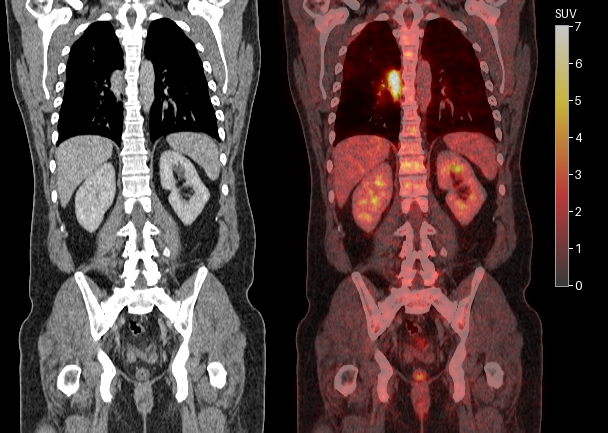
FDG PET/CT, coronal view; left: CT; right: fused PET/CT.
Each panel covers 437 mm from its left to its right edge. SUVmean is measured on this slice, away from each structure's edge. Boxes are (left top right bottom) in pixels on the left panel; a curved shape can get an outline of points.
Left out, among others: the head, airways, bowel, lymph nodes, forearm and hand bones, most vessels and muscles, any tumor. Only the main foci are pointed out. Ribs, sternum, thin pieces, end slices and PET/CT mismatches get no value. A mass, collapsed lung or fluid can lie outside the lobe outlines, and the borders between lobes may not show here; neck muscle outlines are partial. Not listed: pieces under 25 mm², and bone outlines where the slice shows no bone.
The plane lies in the back part of the trunk.
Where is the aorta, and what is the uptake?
At (140 60 154 115); SUVmean 1.4.
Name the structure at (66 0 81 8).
Right clavicle, SUVmean 0.5.
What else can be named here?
Right femur: (57 364 79 396); SUVmean 0.9
Right psoas: (110 195 121 230); SUVmean 1.2
Left scapula: outline 189,0 206,0 211,6 221,7 222,9 218,27 226,67 225,91 223,91 225,67 217,41 208,22 199,14 190,12 188,8; SUVmean 1.3
Spleen: (166 133 219 181); SUVmean 1.9
Right hip bone: (96 349 114 402); SUVmean 1.5
Right iliacus: (87 279 99 295)
Liver: (55 135 112 207); SUVmean 2.0
Left upper lobe: (144 19 202 70); SUVmean 0.8
Right scapula: outline 63,6 70,7 70,16 65,23 60,23 54,28 48,39 45,54 46,72 44,83 48,94 47,98 43,89 42,34 37,21 50,13 52,7; SUVmean 1.2
Left iliacus: (178 279 192 297)
Right upper lobe: (65 21 123 78); SUVmean 0.9
Left ilium and ischium: outline 201,266 204,266 207,271 196,294 192,309 191,331 187,339 189,353 184,364 187,389 184,398 178,402 175,396 177,382 172,372 172,364 183,342 183,336 176,329 174,319 180,306 195,290 197,274; SUVmean 1.6
Right gluteus maximus: (67 418 84 432) and (40 334 51 350); SUVmean 0.5
Right lower lobe: (57 75 121 145); SUVmean 0.4
Right gluteus medius: (48 277 82 366); SUVmean 0.7
Left gluteus maximus: (200 407 224 432) and (230 347 240 376); SUVmean 0.7
Left kidney: (159 150 209 224); SUVmean 2.4
Left lower lobe: (146 54 218 140); SUVmean 0.8
Sacrum: (101 285 178 325); SUVmean 1.7
Left humerus: (207 0 228 6)
Right humerus: (26 0 51 20); SUVmean 0.9
Right deep back muscles: (115 0 120 1)
Right ilium: outline 75,272 81,272 107,324 106,331 97,340 94,340 91,336 90,319 75,280; SUVmean 1.5
Vertebrae (parts of 16 levels): (148 0 153 5) and (110 2 113 5) and (118 4 127 14) and (135 4 145 12) and (117 13 130 29) and (133 13 145 29) and (122 30 140 44) and (126 47 140 61) and (126 62 139 76) and (126 77 137 87) and (125 88 137 104) and (126 107 141 119) and (122 122 142 138) and (121 139 146 155) and (122 157 148 173) and (122 176 150 196) and (124 197 150 211) and (144 221 157 248) and (118 223 134 250) and (122 240 158 271) and (162 247 168 256) and outline 126,261 126,265 128,268 128,271 130,274 133,274 135,270 137,270 137,273 135,274 135,276 134,278 132,279 132,280 131,278 128,278 128,277 125,275 123,276 119,276 121,276 122,275 122,272 124,271 124,262 and outline 154,262 156,269 160,275 152,276 151,280 149,280 144,275 144,270 148,274 151,274 152,264; SUVmean 2.6
Left gluteus medius: (197 274 240 361); SUVmean 0.7
Right kidney: (75 163 115 231); SUVmean 2.5
Right ribs: (100 13 111 20) and (75 24 86 35) and (116 28 121 36) and (62 47 68 55) and (58 64 64 74) and (56 82 62 91) and (54 97 61 108) and (51 114 57 125) and (52 131 57 143) and (49 161 54 171) and (51 191 55 201)
Left ribs: (148 13 159 20) and (177 22 188 31) and (142 30 145 36) and (196 43 202 51) and (203 62 210 72) and (209 81 214 91) and (211 97 218 104) and (215 111 223 121) and (219 129 224 140) and (221 154 224 164) and (222 186 226 194)
Left psoas: (154 193 167 228)
Left femur: (207 362 225 389); SUVmean 0.7
Increased uptake in or close to the left kidney lies at (177 165 183 171); peak SUV 5.3 in this picture. Increased uptake in or close to the right kidney lies at (94 197 99 203) and (98 180 104 185); brightest of these: peak SUV 5.0 in this picture.
Focal uptake in the chest, right of the midline, at (102 69 126 100): peak above SUV 7, the top of the scale.